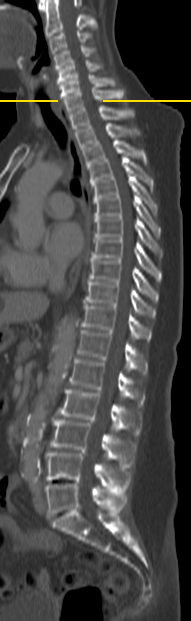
The yellow line on this side view shows where the following axial slice lies.
The line runs through the body of C7.
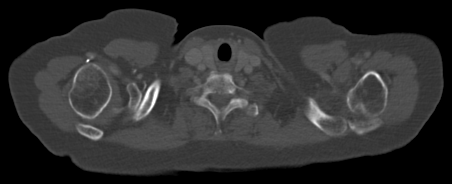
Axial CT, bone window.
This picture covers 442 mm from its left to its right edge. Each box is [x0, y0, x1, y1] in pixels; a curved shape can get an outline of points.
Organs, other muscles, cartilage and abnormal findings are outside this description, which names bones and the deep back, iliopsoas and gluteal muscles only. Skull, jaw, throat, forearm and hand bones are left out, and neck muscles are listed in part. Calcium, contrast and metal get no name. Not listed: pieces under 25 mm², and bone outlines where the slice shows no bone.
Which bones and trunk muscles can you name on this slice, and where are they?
Labeled structures:
- C7 vertebra: outline 212,72 231,75 231,80 248,92 235,89 234,93 206,94 205,97 218,110 234,98 244,103 231,109 217,123 207,106 198,105 191,100 190,94 186,94 189,87 204,84
- Part of T1: [240, 98, 257, 116]
- Left clavicle: [305, 98, 346, 133]
- Right clavicle: [133, 78, 160, 120]
- Left humerus: [346, 70, 387, 119]
- Right humerus: [69, 62, 112, 119]
- Left scapula: [349, 119, 380, 134]
- Right scapula: outline 133,86 142,98 133,117 127,116 123,111 114,115 108,113 110,106 116,108 127,106 130,99 129,88 and [77, 124, 102, 140]
- Left deep back muscles: [226, 112, 251, 137]
- Right deep back muscles: [186, 109, 211, 134]